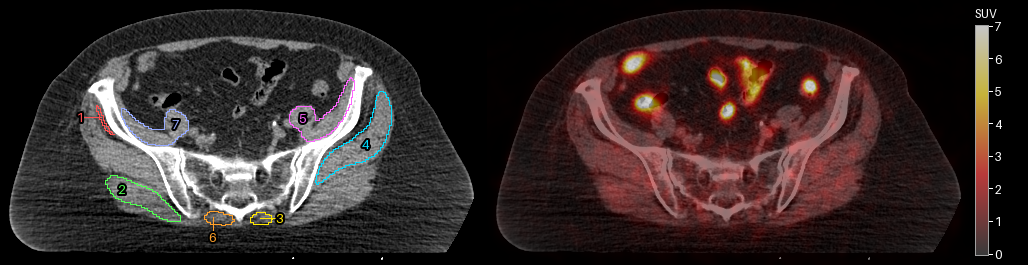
PET/CT with FDG, transverse slice; left: CT; right: fused PET/CT.
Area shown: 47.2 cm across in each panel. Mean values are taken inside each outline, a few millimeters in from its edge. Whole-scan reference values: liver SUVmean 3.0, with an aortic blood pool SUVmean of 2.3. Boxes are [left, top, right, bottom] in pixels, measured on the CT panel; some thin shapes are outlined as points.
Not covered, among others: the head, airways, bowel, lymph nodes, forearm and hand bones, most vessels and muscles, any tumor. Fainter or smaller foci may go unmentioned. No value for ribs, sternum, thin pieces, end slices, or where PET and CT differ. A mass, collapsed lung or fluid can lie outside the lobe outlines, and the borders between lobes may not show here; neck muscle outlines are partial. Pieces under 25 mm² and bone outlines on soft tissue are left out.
The slice passes through the pelvis.
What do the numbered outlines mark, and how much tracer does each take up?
1: right gluteus minimus
2: right gluteus maximus, SUVmean about 1.1
3: left deep back muscles
4: left gluteus medius, SUVmean about 1.0
5: left iliopsoas, SUVmean about 0.8
6: right deep back muscles, SUVmean about 1.1
7: right iliopsoas, SUVmean about 0.9
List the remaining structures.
Left iliac artery: [284, 118, 291, 127]
Right iliac artery: [189, 128, 197, 136]
Left iliac vein: [275, 128, 286, 137]
Right iliac vein: [195, 135, 205, 144]
Left gluteus maximus: [296, 166, 374, 222]; SUVmean about 1.2
Right gluteus medius: [84, 125, 161, 187]; SUVmean about 1.0
Left gluteus minimus: [359, 80, 374, 128]
Left ilium: outline 358,66 368,68 371,73 362,83 357,121 351,130 323,152 308,194 297,208 290,211 298,151 302,146 331,134 343,121 352,102; SUVmean about 1.1
Right ilium: outline 105,77 112,78 112,94 121,119 136,138 147,145 178,149 178,170 195,216 182,213 170,198 155,160 110,127 101,102 89,91 93,83; SUVmean about 1.1
Sacrum: [181, 149, 297, 221]; SUVmean about 0.9
Further areas of uptake in the abdomen or pelvis: [137, 56, 157, 71], [148, 95, 169, 109], [223, 71, 237, 86], [234, 103, 246, 118], [317, 80, 328, 91] and [262, 82, 271, 95]; highest among them: peak over SUV 7, where the scale ends.